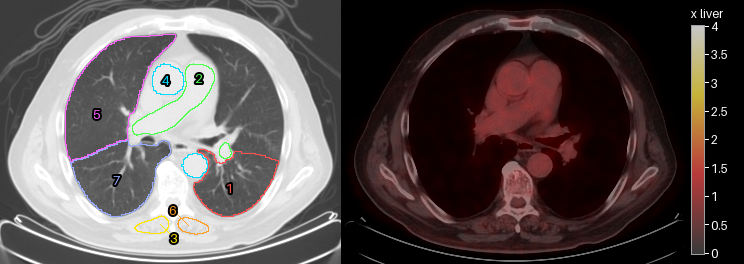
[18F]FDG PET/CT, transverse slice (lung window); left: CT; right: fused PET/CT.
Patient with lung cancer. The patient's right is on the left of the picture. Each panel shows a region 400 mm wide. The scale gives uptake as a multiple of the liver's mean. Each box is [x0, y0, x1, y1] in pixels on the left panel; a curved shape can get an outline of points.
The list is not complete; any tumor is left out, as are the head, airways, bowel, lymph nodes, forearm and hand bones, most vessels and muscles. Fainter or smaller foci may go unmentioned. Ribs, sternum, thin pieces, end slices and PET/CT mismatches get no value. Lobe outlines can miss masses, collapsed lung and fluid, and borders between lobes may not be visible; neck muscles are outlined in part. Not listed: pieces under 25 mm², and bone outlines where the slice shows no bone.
The slice passes through the chest.
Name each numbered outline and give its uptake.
1: left lower lobe, mean uptake 0.2 times the liver's
2: pulmonary artery, mean uptake 0.8 times the liver's
3: right deep back muscles, mean uptake 0.4 times the liver's
4: aorta, mean uptake 0.8 times the liver's
5: right upper lobe, mean uptake 0.2 times the liver's
6: left deep back muscles, mean uptake 0.3 times the liver's
7: right lower lobe, mean uptake 0.2 times the liver's
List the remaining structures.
Left upper lobe: [187, 34, 283, 159]; mean uptake 0.2 times the liver's
Left scapula: [287, 167, 312, 189]
Right scapula: outline 36,164 47,172 55,187 66,195 67,198 59,195 46,180 38,176 35,171
Sternum: [160, 18, 189, 29]
Vertebrae (parts of two levels): [151, 167, 192, 219] and [170, 225, 174, 231]; mean uptake 0.7 times the liver's
Right ribs: [77, 42, 107, 71] and [56, 112, 63, 135] and [59, 154, 72, 184] and outline 77,198 84,199 101,214 103,220 108,222 99,222 94,219 82,207
Left ribs: [232, 35, 257, 54] and [277, 86, 287, 108] and [282, 133, 290, 158] and outline 277,177 281,177 281,179 275,192 266,205 256,213 262,205 261,200